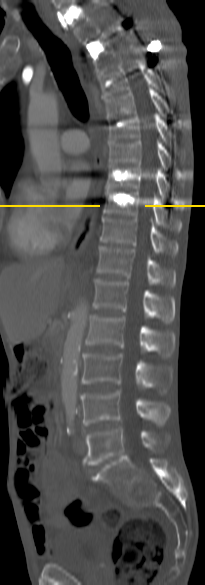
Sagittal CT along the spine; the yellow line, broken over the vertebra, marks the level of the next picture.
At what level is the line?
The line crosses the T10 vertebral body.
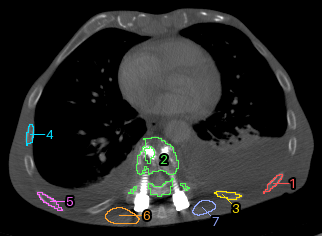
Transverse CT slice, bone window.
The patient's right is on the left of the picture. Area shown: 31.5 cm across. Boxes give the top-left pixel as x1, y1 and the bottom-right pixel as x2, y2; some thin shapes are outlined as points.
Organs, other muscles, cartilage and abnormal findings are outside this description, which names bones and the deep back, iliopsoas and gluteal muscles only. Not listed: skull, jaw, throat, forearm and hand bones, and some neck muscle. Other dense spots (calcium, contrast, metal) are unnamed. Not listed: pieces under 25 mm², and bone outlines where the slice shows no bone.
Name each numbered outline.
1: left rib
2: T10
3: left rib
4: right rib
5: right rib
6: right paraspinal muscles
7: left paraspinal muscles
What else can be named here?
Part of T9: x1=157 y1=206 x2=164 y2=217
Right ribs: outline 89,24 93,26 89,36 85,37 57,63 57,58 63,50 80,30 86,28 and x1=28 y1=87 x2=41 y2=108 and x1=25 y1=155 x2=33 y2=174 and x1=88 y1=198 x2=113 y2=213
Left ribs: x1=277 y1=70 x2=290 y2=91 and x1=287 y1=110 x2=295 y2=129 and x1=288 y1=137 x2=295 y2=154